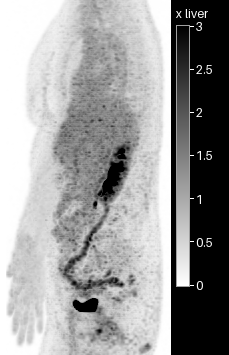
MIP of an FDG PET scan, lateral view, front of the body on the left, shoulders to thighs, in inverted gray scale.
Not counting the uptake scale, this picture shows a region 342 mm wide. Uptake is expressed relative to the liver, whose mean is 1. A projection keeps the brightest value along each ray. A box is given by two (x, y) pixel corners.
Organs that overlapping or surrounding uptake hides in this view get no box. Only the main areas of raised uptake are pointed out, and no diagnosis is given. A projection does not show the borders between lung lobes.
Visible uptake, head to foot:
- Heart: (66, 60)-(113, 110); peak uptake 1.9 times the liver's mean
- Liver: (48, 86)-(141, 208); projected value about 1.4 x the liver's mean
- Urinary bladder: (69, 292)-(102, 315); peak over 3 x liver, where the scale ends
- Kidney region: (95, 135)-(134, 209); peak over 3 x liver, where the scale ends
Further increased uptake at (62, 226)-(96, 281), (96, 277)-(118, 286), (84, 279)-(96, 289), (70, 280)-(81, 286), (74, 285)-(86, 291) and (95, 328)-(102, 335) (brightest of these: peak over 3 x liver, where the scale ends) lies outside the named organs, though on this projection it may overlap them.